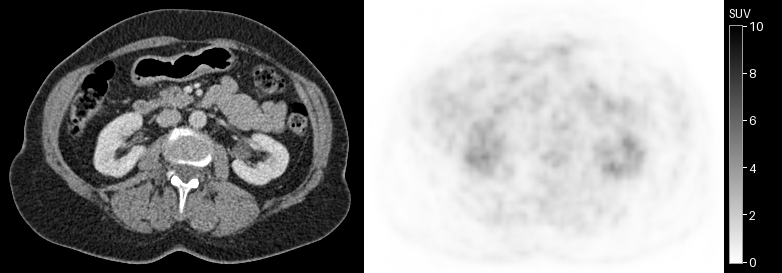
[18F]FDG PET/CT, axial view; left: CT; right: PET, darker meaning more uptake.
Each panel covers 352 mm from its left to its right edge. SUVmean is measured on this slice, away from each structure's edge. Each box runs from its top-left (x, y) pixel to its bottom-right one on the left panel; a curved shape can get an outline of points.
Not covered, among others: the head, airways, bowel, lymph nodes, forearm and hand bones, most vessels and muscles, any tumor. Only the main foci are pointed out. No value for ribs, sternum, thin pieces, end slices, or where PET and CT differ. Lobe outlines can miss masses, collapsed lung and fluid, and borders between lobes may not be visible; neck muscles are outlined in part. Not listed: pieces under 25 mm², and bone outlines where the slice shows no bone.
Abdomen.
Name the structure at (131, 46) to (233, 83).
Stomach, SUVmean 1.2.
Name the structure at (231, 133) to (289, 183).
Left kidney, SUVmean 2.5.
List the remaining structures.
Right deep back muscles: (113, 184) to (177, 228); SUVmean 1.0
Aorta: (188, 110) to (206, 128); SUVmean 1.4
Left psoas: (214, 146) to (227, 177)
Right kidney: (93, 112) to (144, 176); SUVmean 2.6
Right psoas: (139, 140) to (160, 171); SUVmean 1.1
Left deep back muscles: (188, 189) to (252, 233); SUVmean 1.0
Pancreas: (158, 86) to (192, 108); SUVmean 1.8
Inferior vena cava: (158, 109) to (180, 126); SUVmean 1.2
Vertebrae (parts of two levels): (168, 129) to (195, 139) and (190, 158) to (209, 165) and (167, 170) to (172, 177) and outline (173, 177) (177, 177) (184, 184) (189, 183) (191, 180) (197, 180) (197, 186) (187, 190) (181, 211) (179, 206) (181, 193) (178, 187) (171, 183) (171, 178)